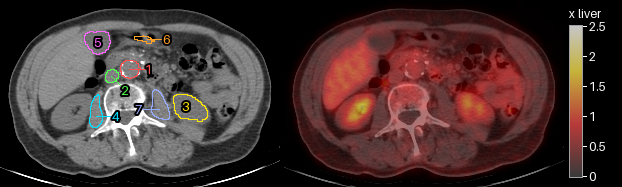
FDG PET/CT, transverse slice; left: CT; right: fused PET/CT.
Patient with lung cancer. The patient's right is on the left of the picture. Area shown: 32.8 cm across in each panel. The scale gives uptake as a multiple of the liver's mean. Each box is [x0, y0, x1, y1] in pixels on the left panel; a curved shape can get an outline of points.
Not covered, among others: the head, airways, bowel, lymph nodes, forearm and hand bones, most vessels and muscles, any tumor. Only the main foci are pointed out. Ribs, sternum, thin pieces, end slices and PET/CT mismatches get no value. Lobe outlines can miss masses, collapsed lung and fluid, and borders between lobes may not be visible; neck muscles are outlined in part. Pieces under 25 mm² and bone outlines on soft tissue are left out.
The slice passes through the abdomen.
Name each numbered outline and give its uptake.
1: aorta, about 0.8 x liver
2: IVC
3: left kidney, about 1.1 x liver
4: right psoas muscle, about 0.3 x liver
5: gallbladder, about 0.2 x liver
6: stomach with its contents
7: left psoas muscle, about 0.4 x liver
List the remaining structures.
Right kidney: [51, 94, 90, 130]; about 1.0 x liver
Liver: [38, 33, 93, 109]; here 0.9 times the whole liver's mean
Left paraspinal muscles: [136, 129, 188, 165]; about 0.3 x liver
Right paraspinal muscles: [70, 137, 127, 167]; about 0.3 x liver
Vertebrae (parts of two levels): outline 118,84 138,87 144,96 141,104 143,112 164,125 142,122 133,124 129,128 132,153 128,136 120,127 91,136 106,121 106,91 and [132, 127, 137, 134]; about 0.7 x liver